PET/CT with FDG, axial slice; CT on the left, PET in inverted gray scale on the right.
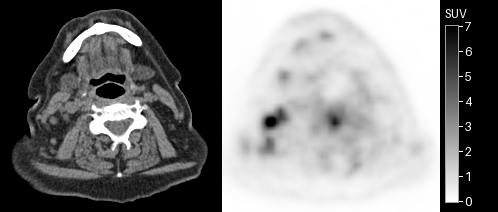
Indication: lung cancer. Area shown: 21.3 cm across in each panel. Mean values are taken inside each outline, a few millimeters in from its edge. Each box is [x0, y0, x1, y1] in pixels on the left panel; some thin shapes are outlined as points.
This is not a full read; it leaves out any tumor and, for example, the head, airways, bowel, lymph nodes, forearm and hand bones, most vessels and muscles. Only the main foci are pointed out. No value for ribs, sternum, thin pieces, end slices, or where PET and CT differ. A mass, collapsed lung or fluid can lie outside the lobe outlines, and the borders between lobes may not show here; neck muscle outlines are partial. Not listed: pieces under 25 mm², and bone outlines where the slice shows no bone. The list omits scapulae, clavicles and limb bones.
Level of the middle cervical spine.
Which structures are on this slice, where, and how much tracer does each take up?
| Structure | Location |
|---|---|
| cervical vertebra | [90, 101, 145, 150] |
There is a focus of increased uptake at the level of the middle of the neck, far right of the midline (peak above SUV 7, the top of the scale), at [41, 108, 64, 129]. Focal uptake at the edge of the spine, at [105, 113, 121, 129]: peak SUV 6.3 in this picture. At the edge of a vertebra, degenerative change or muscle can take up FDG; infection, inflammation or a tumor can look the same.